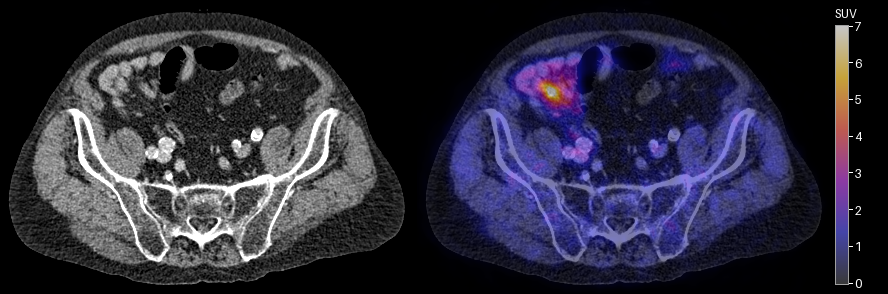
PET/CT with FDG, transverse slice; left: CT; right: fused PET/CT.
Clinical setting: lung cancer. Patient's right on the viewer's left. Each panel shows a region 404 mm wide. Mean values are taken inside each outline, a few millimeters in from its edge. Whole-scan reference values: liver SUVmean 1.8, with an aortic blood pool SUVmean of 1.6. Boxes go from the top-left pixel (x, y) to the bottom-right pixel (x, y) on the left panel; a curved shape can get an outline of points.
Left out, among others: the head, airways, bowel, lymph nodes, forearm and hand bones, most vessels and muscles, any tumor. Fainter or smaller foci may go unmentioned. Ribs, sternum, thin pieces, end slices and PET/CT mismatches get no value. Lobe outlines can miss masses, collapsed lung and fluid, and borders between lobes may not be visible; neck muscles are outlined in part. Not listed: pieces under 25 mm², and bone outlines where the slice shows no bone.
Pelvis.
Left iliac artery: (251, 129) to (262, 141). Right iliac artery at (160, 138) to (173, 151) and (146, 147) to (157, 158). Left iliac vein: (237, 142) to (251, 157). The right iliac vein is at (158, 149) to (170, 161). The left deep back muscles are at (209, 241) to (237, 265), SUVmean 0.7. The right deep back muscles are at (167, 241) to (196, 265), SUVmean 0.6. Left gluteus maximus at outline (309, 226) (316, 226) (290, 248) (275, 248) (278, 242). Right gluteus maximus, (67, 222) to (137, 263), SUVmean 0.8. Left gluteus medius outline (355, 132) (362, 135) (370, 158) (371, 180) (367, 188) (353, 203) (320, 212) (287, 234) (278, 232) (278, 219) (295, 193) (337, 168): SUVmean 0.9. The right gluteus medius is at outline (47, 130) (54, 133) (57, 155) (65, 171) (108, 198) (122, 213) (125, 225) (119, 232) (64, 214) (41, 195) (35, 177) (35, 156), SUVmean 1.0. Left gluteus minimus, outline (337, 119) (345, 119) (353, 127) (339, 158) (330, 168) (303, 180) (326, 160) (332, 122), SUVmean 0.8. Right gluteus minimus outline (61, 119) (69, 124) (79, 160) (99, 179) (102, 189) (87, 183) (70, 169) (58, 140): SUVmean 0.8. The left iliopsoas is at (260, 104) to (323, 172), SUVmean 1.0. The right iliopsoas is at (89, 113) to (143, 175), SUVmean 1.1. The left ilium is at outline (329, 109) (337, 110) (337, 114) (328, 130) (327, 155) (314, 171) (291, 185) (290, 194) (283, 201) (271, 227) (270, 245) (257, 257) (243, 260) (238, 239) (244, 224) (257, 212) (269, 189) (267, 175) (282, 175) (300, 160) (315, 121), SUVmean 1.1. Right ilium, outline (70, 109) (79, 110) (88, 118) (97, 149) (106, 163) (121, 175) (139, 182) (143, 206) (153, 216) (156, 221) (153, 221) (154, 228) (157, 232) (160, 230) (166, 244) (165, 254) (159, 261) (147, 258) (141, 252) (117, 195) (78, 157) (77, 127), SUVmean 1.1. Sacrum, (141, 176) to (268, 248), SUVmean 0.9.
There is also increased uptake at (123, 81) to (145, 102) (peak above SUV 7, the top of the scale), outside the named organs.